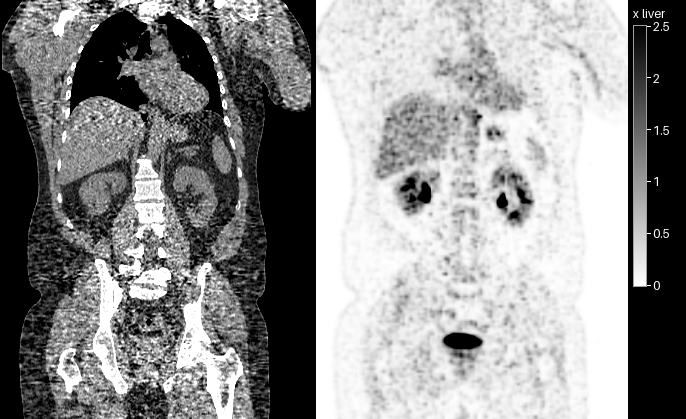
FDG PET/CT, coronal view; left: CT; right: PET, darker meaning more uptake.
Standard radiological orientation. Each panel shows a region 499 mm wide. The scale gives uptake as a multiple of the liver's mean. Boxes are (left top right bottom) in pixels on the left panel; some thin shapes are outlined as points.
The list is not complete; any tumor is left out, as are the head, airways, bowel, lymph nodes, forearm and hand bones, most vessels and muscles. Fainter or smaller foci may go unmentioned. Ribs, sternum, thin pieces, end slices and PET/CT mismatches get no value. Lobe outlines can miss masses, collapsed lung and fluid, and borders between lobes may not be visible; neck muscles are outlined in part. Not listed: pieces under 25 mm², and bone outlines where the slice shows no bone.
The plane lies in the middle of the trunk.
Outlined structures:
- Left adrenal gland: (166 154 172 163)
- Right adrenal gland: (122 152 127 163)
- Urinary bladder: (130 337 159 346); peak over 2.5 x liver, where the scale ends
- Left kidney: (173 167 217 228); mean uptake 1.5 times the liver's
- Right kidney: (79 171 125 216); mean uptake 1.6 times the liver's
- Liver: (58 98 137 185) and (138 127 143 134); here 1.0 times the whole liver's mean
- Right lower lobe: (70 79 145 112) and (141 116 146 122); mean uptake 0.3 times the liver's
- Right middle lobe: (73 72 126 83)
- Left upper lobe: outline 166,16 171,16 175,21 187,26 203,41 217,78 221,116 214,110 206,109 210,103 208,89 182,71 182,63 179,57 175,55 173,47 168,40 168,26 159,24; mean uptake 0.3 times the liver's
- Right upper lobe: (73 13 145 80); mean uptake 0.2 times the liver's
- Spleen: (212 136 231 173); mean uptake 0.6 times the liver's
- Stomach: (168 126 188 143); mean uptake 1.2 times the liver's; in or next to it: peak uptake 2.5 times the liver's mean
- Myocardium: outline 183,79 194,79 199,82 206,89 208,97 203,107 198,110 182,113 172,112 167,106 168,101 175,107 184,108 193,105 200,99 200,92 197,88 182,81; mean uptake 0.8 times the liver's
- Left atrium: (140 72 180 99); mean uptake 1.0 times the liver's
- Left ventricle: (169 82 199 107); mean uptake 1.0 times the liver's
- Aorta: (147 123 160 162) and (152 40 167 52); mean uptake 0.9 times the liver's
- Inferior vena cava: (135 116 140 134) and (140 108 146 113)
- Portal and splenic vein: (184 151 195 156)
- Pulmonary artery: (124 51 174 72); mean uptake 1.0 times the liver's
- Right gluteus maximus: (51 319 62 351) and (58 297 67 313); mean uptake 0.2 times the liver's
- Left gluteus medius: (205 270 243 345); mean uptake 0.2 times the liver's
- Right gluteus medius: (57 262 97 346); mean uptake 0.5 times the liver's
- Left gluteus minimus: outline 206,316 209,319 213,330 217,334 221,346 216,346 209,336 205,324; mean uptake 0.3 times the liver's
- Left psoas: (164 199 187 274); mean uptake 0.1 times the liver's
- Left iliopsoas: (185 272 195 296)
- Right psoas: (113 192 134 248); mean uptake 0.3 times the liver's
- Left ilium and acetabulum: outline 206,262 211,267 204,284 199,317 201,318 201,329 208,337 209,342 193,346 190,350 191,355 196,360 195,364 183,365 177,368 177,355 185,333 183,308 186,303 192,303 199,295 200,284 197,283 197,272 202,264; mean uptake 0.4 times the liver's
- Left inferior pubic (ischiopubic) ramus and ischium: (163 377 172 392)
- Right ilium, acetabulum and ischium: outline 94,259 101,259 104,262 112,281 114,313 109,318 109,332 114,344 117,370 128,387 125,393 118,393 112,382 104,376 101,370 102,363 92,351 94,334 98,329 100,320 100,278; mean uptake 0.4 times the liver's
- Sacrum: (129 284 165 299) and (113 281 121 308); mean uptake 0.6 times the liver's
- Left clavicle: (199 0 205 2)
- Left femur: (190 341 242 418); mean uptake 0.3 times the liver's
- Right femur: (57 347 85 392); mean uptake 0.2 times the liver's
- Left humerus: (232 0 258 21); mean uptake 0.2 times the liver's
- Left scapula: (213 0 224 8) and (230 13 236 21); mean uptake 0.5 times the liver's
- Right scapula: (53 7 79 36); mean uptake 0.5 times the liver's
- Vertebrae (parts of 8 levels): (144 0 160 5) and (124 0 139 3) and (139 3 157 20) and (135 160 156 178) and (133 180 163 200) and (135 204 163 222) and (151 224 163 236) and (136 226 146 238) and (124 246 142 257) and (157 248 165 257) and (119 259 139 276) and (134 268 170 286); mean uptake 0.7 times the liver's
- Right ribs: (120 1 125 6) and (90 25 96 30) and (79 45 82 53) and (71 63 75 69) and (68 76 71 84) and (66 91 69 99) and (65 108 68 118) and (63 132 64 141) and (57 160 60 169) and (58 193 60 201) and (66 220 71 226)
- Left ribs: (160 7 165 14) and (180 18 192 25) and (202 38 209 41) and (212 56 215 61) and (218 72 221 78) and (219 85 223 93) and (222 100 226 107) and (224 116 229 125) and (230 138 234 148) and (238 168 240 176) and (235 202 239 208)
Increased uptake in or close to the left kidney lies at (180 193 190 208), (193 211 202 219) and (200 188 214 203); highest among them: peak over 2.5 x liver, where the scale ends. Increased uptake in or close to the right kidney lies at (84 177 99 191), (91 182 114 203) and (95 205 98 207); brightest of these: peak over 2.5 x liver, where the scale ends. The bladder's area of uptake on PET is larger than its outline on the CT.
There is also increased uptake at (143 353 145 356) (peak uptake 2.3 times the liver's mean).